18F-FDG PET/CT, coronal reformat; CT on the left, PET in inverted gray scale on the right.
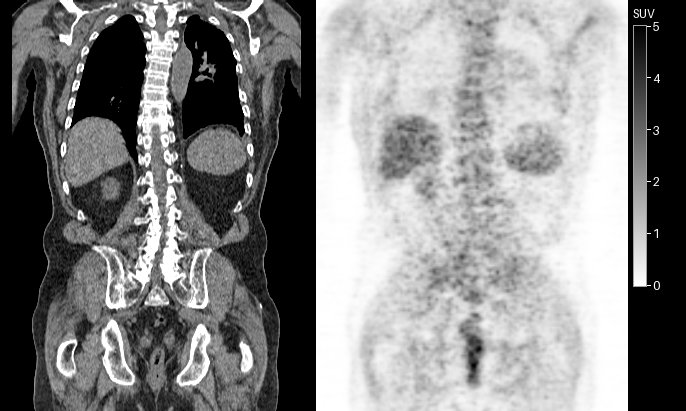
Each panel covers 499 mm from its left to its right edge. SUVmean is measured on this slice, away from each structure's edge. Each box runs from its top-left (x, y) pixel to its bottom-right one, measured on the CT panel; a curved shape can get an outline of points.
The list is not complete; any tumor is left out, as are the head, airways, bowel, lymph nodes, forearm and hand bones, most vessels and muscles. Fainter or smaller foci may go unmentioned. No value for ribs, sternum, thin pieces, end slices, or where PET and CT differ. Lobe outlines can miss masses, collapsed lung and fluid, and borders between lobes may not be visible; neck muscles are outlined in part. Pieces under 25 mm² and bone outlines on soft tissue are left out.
The plane lies in the back part of the trunk.
Outlined structures:
- Right kidney: (100, 176) to (119, 198)
- Liver: (65, 118) to (128, 187); mean SUV 2.5
- Lower lobe of the left lung: (182, 62) to (243, 138); mean SUV 0.7
- Lower lobe of the right lung: (71, 62) to (143, 160); mean SUV 0.7
- Upper lobe of the left lung: (185, 15) to (235, 76) and (241, 111) to (242, 117); mean SUV 0.6
- Upper lobe of the right lung: (87, 17) to (144, 67); mean SUV 0.6
- Spleen: (186, 129) to (246, 174); mean SUV 2.0
- Aorta: (171, 49) to (191, 104); mean SUV 1.3
- Left paraspinal muscles: (169, 0) to (177, 1)
- Right paraspinal muscles: (138, 0) to (150, 1)
- Left gluteus maximus: (240, 312) to (263, 352) and (222, 387) to (248, 410); mean SUV 0.9
- Right gluteus maximus: (49, 300) to (67, 342) and (65, 392) to (84, 410); mean SUV 0.6
- Left gluteus medius: (207, 255) to (245, 320); mean SUV 1.1
- Right gluteus medius: (68, 251) to (104, 311) and (65, 315) to (72, 322); mean SUV 0.9
- Left pelvic bone: (176, 325) to (209, 386); mean SUV 1.0
- Left iliac bone: (190, 248) to (211, 307); mean SUV 1.7
- Right pelvic bone: (100, 319) to (134, 386); mean SUV 1.0
- Right iliac bone: (93, 246) to (123, 309); mean SUV 1.7
- Sacrum: (122, 272) to (148, 305) and (165, 272) to (192, 305) and (144, 287) to (168, 305); mean SUV 1.6
- Left femur: (240, 342) to (252, 372)
- Right femur: (56, 340) to (75, 376); mean SUV 0.4
- Left scapula: outline (252, 0) (262, 0) (259, 7) (256, 8) (255, 10) (253, 11) (253, 12) (250, 12) (247, 17) (247, 22) (249, 26) (249, 35) (250, 37) (253, 39) (255, 38) (257, 38) (259, 39) (259, 46) (257, 49) (257, 52) (256, 53) (254, 53) (253, 55) (252, 55) (252, 54) (250, 53) (250, 47) (249, 46) (249, 28) (247, 24) (245, 22) (245, 21) (243, 20) (243, 19) (241, 18) (240, 16) (238, 16) (238, 15) (236, 14) (235, 12) (233, 12) (233, 11) (243, 11) (244, 9) (246, 8) (248, 8); mean SUV 1.1
- Right scapula: outline (60, 0) (72, 0) (76, 8) (80, 11) (86, 11) (73, 24) (68, 46) (60, 40) (60, 34) (70, 33) (71, 26) (76, 20) (76, 13) (69, 12) (63, 7); mean SUV 0.8
- Vertebrae (parts of 18 levels): (154, 0) to (167, 3) and (134, 2) to (156, 16) and (164, 2) to (184, 14) and (145, 15) to (154, 27) and (167, 15) to (174, 25) and (151, 32) to (173, 46) and (148, 47) to (171, 61) and (147, 60) to (168, 76) and (144, 75) to (167, 89) and (143, 90) to (167, 104) and (141, 105) to (167, 119) and (143, 120) to (167, 134) and (143, 135) to (151, 149) and (160, 135) to (168, 145) and (164, 150) to (170, 162) and (143, 154) to (150, 164) and (167, 169) to (173, 181) and (144, 171) to (152, 185) and (167, 186) to (175, 204) and (140, 188) to (156, 215) and (168, 205) to (180, 226) and outline (149, 206) (151, 208) (153, 219) (156, 220) (158, 216) (157, 222) (159, 226) (157, 232) (155, 232) (152, 219) (149, 219) (146, 222) (139, 222) (138, 224) (134, 220) (135, 218) (143, 218) (147, 213) and (145, 223) to (159, 247) and (166, 223) to (187, 245) and (138, 236) to (156, 262) and (163, 242) to (182, 264) and (135, 255) to (151, 275) and (160, 257) to (178, 275); mean SUV 2.1
- Right ribs: (105, 15) to (116, 23) and (136, 15) to (142, 22) and (89, 32) to (97, 40) and (144, 32) to (149, 38) and (146, 41) to (150, 50) and (82, 47) to (87, 55) and (77, 64) to (82, 72) and (72, 81) to (79, 91) and (68, 98) to (74, 110) and (65, 116) to (70, 128) and (137, 116) to (141, 127) and (137, 133) to (141, 144) and (61, 143) to (64, 155) and (138, 154) to (142, 162) and (63, 182) to (67, 192) and (77, 210) to (83, 219)
- Left ribs: (188, 4) to (191, 7) and (178, 17) to (185, 22) and (209, 17) to (218, 23) and (174, 30) to (178, 37) and (227, 34) to (232, 42) and (233, 51) to (239, 61) and (236, 64) to (241, 72) and (239, 90) to (245, 102) and (168, 103) to (169, 108) and (243, 105) to (248, 115) and (168, 116) to (172, 127) and (244, 124) to (249, 134) and (169, 131) to (174, 142) and (247, 145) to (252, 155) and (171, 152) to (176, 160) and (247, 173) to (251, 185) and (235, 201) to (240, 211)
There is increased uptake at (159, 345) to (164, 352), (155, 360) to (160, 365) and (153, 353) to (156, 356) (brightest of these: peak above the display maximum of SUV 5).